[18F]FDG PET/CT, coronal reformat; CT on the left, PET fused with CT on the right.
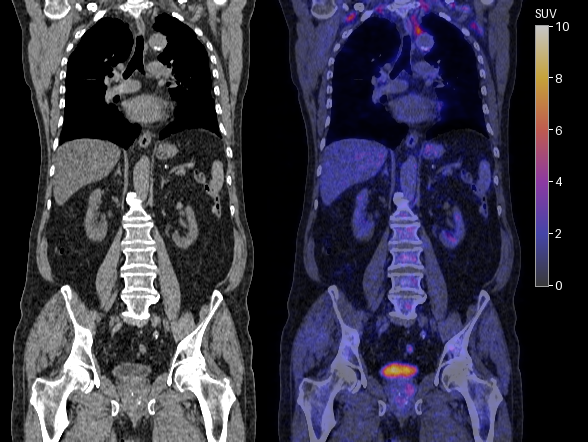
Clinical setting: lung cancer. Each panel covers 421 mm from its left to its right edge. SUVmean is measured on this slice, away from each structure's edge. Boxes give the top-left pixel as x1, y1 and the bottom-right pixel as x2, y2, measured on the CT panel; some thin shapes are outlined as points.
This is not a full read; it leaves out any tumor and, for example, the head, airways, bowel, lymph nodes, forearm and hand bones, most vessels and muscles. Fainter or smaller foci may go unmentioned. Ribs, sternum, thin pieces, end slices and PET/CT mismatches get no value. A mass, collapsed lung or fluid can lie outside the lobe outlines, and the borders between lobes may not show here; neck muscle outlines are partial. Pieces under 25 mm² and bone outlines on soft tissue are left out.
The plane lies in the middle of the trunk.
Anatomy and uptake:
Left adrenal: x1=160 y1=176 x2=167 y2=186
Right adrenal: x1=114 y1=163 x2=120 y2=175
Bladder: x1=112 y1=361 x2=150 y2=377; SUV up to 9.3 here
Left kidney: x1=172 y1=204 x2=197 y2=248; mean SUV 2.0
Right kidney: x1=84 y1=189 x2=106 y2=241; mean SUV 1.7
Liver: x1=52 y1=139 x2=119 y2=203; mean SUV 1.8
Lower lobe of the left lung: x1=159 y1=96 x2=219 y2=138; mean SUV 0.3
Lower lobe of the right lung: x1=59 y1=101 x2=139 y2=147; mean SUV 0.3
Middle lobe of the right lung: x1=65 y1=92 x2=103 y2=108
Upper lobe of the left lung: x1=153 y1=15 x2=210 y2=104; mean SUV 0.5
Upper lobe of the right lung: x1=65 y1=19 x2=131 y2=96; mean SUV 0.4
Pancreas: x1=175 y1=167 x2=184 y2=175
Spleen: x1=210 y1=159 x2=223 y2=192; mean SUV 1.5
Stomach with its contents: x1=156 y1=142 x2=177 y2=160; mean SUV 2.2
Left atrium: x1=126 y1=94 x2=161 y2=123; mean SUV 1.3
Aorta: x1=132 y1=155 x2=150 y2=198 and x1=148 y1=36 x2=166 y2=48; mean SUV 1.6
Left iliac artery: x1=164 y1=320 x2=167 y2=329
Left iliac vein: x1=151 y1=315 x2=159 y2=323
Portal or splenic vein: x1=186 y1=163 x2=192 y2=166 and x1=170 y1=167 x2=177 y2=171
Pulmonary artery: x1=108 y1=81 x2=138 y2=96 and x1=148 y1=62 x2=164 y2=76; mean SUV 1.5
Left gluteus medius: x1=211 y1=303 x2=239 y2=372; mean SUV 1.0
Right gluteus medius: x1=24 y1=292 x2=64 y2=383; mean SUV 1.1
Left gluteus minimus: x1=201 y1=328 x2=220 y2=375; mean SUV 0.8
Right gluteus minimus: outline 69,330 72,331 72,347 66,359 54,374 41,377 54,366 64,347; mean SUV 0.7
Left iliopsoas muscle: outline 155,228 174,273 178,290 177,316 181,317 188,311 193,315 197,315 201,305 208,307 205,316 194,329 190,330 182,338 178,338 173,334 170,320 160,297 159,264 156,254 158,242 153,237; mean SUV 1.0
Right psoas muscle: x1=97 y1=228 x2=120 y2=301; mean SUV 0.9
Right iliopsoas muscle: x1=73 y1=300 x2=97 y2=327; mean SUV 0.8
Left iliac bone and acetabulum: outline 214,290 218,290 221,294 221,299 201,333 199,353 203,358 204,366 203,368 199,366 181,368 177,374 172,375 172,381 170,385 167,385 167,378 177,346 181,339 194,330 207,316; mean SUV 1.5
Left ischiopubic ramus: x1=148 y1=399 x2=154 y2=415
Right iliac bone and acetabulum: outline 63,285 68,285 70,288 74,316 85,328 91,331 89,351 91,352 91,359 98,378 98,387 93,387 89,390 87,388 92,379 89,375 88,377 78,368 65,368 65,361 68,359 73,347 75,330 61,291; mean SUV 1.3
Right ischiopubic ramus: x1=111 y1=401 x2=117 y2=415
Left clavicle: x1=178 y1=0 x2=185 y2=3
Right clavicle: x1=87 y1=4 x2=95 y2=12
Left femur: x1=175 y1=361 x2=234 y2=441; mean SUV 1.1
Right femur: x1=31 y1=365 x2=89 y2=441; mean SUV 1.1
Left humerus: x1=213 y1=0 x2=225 y2=5
Right humerus: x1=44 y1=0 x2=69 y2=18; mean SUV 0.7
Right scapula: x1=76 y1=4 x2=80 y2=8
Vertebrae (parts of 7 levels): x1=128 y1=0 x2=142 y2=3 and x1=127 y1=4 x2=144 y2=18 and x1=124 y1=197 x2=147 y2=222 and x1=121 y1=223 x2=153 y2=242 and x1=120 y1=247 x2=155 y2=269 and x1=121 y1=273 x2=155 y2=293 and x1=121 y1=294 x2=157 y2=317; mean SUV 2.0
Right ribs: x1=120 y1=6 x2=123 y2=10 and x1=94 y1=11 x2=105 y2=20 and x1=75 y1=30 x2=84 y2=36 and x1=67 y1=43 x2=72 y2=51 and x1=61 y1=58 x2=66 y2=65 and x1=60 y1=71 x2=64 y2=80 and x1=60 y1=86 x2=64 y2=93 and x1=59 y1=99 x2=64 y2=108 and x1=59 y1=116 x2=62 y2=124 and x1=54 y1=139 x2=56 y2=149 and x1=50 y1=165 x2=53 y2=175 and x1=47 y1=199 x2=50 y2=209
Left ribs: x1=172 y1=13 x2=182 y2=20 and x1=195 y1=28 x2=201 y2=35 and x1=207 y1=41 x2=211 y2=50 and x1=211 y1=56 x2=214 y2=63 and x1=212 y1=69 x2=217 y2=78 and x1=214 y1=86 x2=218 y2=95 and x1=215 y1=105 x2=220 y2=113 and x1=219 y1=124 x2=225 y2=134 and x1=226 y1=146 x2=231 y2=156 and x1=228 y1=176 x2=229 y2=183 and x1=230 y1=206 x2=233 y2=214
There is a focus of increased uptake in the lower neck or upper chest, left of the midline, next to the upper lobe of the left lung and the aorta (SUV up to 7.0 here), at x1=140 y1=13 x2=159 y2=35. Focal uptake in the lower neck or upper chest, right of the midline, at x1=78 y1=11 x2=88 y2=21: SUV up to 5.6 here. A focus of increased uptake lies in the lower neck or upper chest, left of the midline, at x1=203 y1=22 x2=214 y2=33; SUV up to 4.2 here. There is a focus of increased uptake in the lower neck, right of the midline (SUV up to 4.1 here), at x1=107 y1=4 x2=116 y2=14. A focus of increased uptake lies in the lower neck, left of the midline, at x1=151 y1=0 x2=161 y2=12; SUV up to 4.0 here. A focus of increased uptake lies in the lower neck, left of the midline, next to the left clavicle, at x1=182 y1=2 x2=188 y2=8; SUV up to 3.8 here.